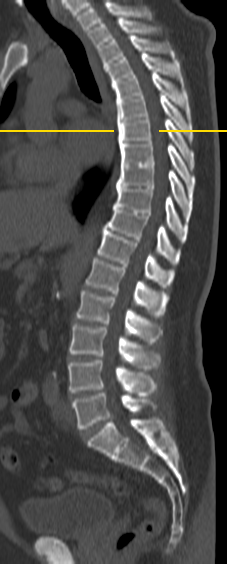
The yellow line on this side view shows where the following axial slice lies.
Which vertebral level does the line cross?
The line crosses the T7 vertebral body.
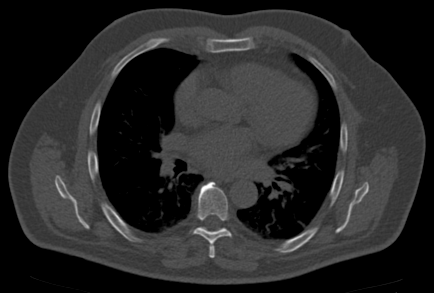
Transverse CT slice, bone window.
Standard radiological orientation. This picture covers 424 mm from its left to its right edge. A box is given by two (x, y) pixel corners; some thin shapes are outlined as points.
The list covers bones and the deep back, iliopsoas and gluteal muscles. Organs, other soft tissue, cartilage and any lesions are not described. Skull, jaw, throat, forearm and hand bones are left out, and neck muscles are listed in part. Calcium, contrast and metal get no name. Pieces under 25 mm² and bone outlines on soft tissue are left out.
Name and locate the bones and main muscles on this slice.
Part of T6: (209, 245)-(214, 257). The T7 vertebra is at (198, 182)-(226, 220) and (193, 227)-(231, 243). Left 4th rib: (309, 57)-(336, 90). Left 5th rib: (340, 124)-(347, 152). Left 6th rib: (329, 171)-(342, 207). Left 7th rib at outline (314, 228) (316, 230) (313, 235) (296, 249) (288, 252) (275, 250) (289, 239) (296, 238). Right 4th rib at (112, 42)-(150, 78). Right 5th rib: (90, 102)-(99, 135). Right 6th rib: (87, 151)-(97, 181). Right 7th rib: outline (103, 204) (111, 208) (126, 225) (129, 232) (140, 241) (132, 241) (124, 237) (106, 217). Sternum at (208, 37)-(251, 52). The left scapula is at outline (365, 182) (368, 184) (367, 192) (352, 207) (346, 225) (341, 230) (336, 231) (345, 221) (355, 191). Right scapula at outline (56, 176) (61, 178) (69, 193) (76, 200) (78, 213) (88, 227) (85, 227) (77, 218) (73, 203) (62, 197) (57, 190). Left deep back muscles: (218, 239)-(254, 260). The right deep back muscles are at (169, 238)-(206, 258).